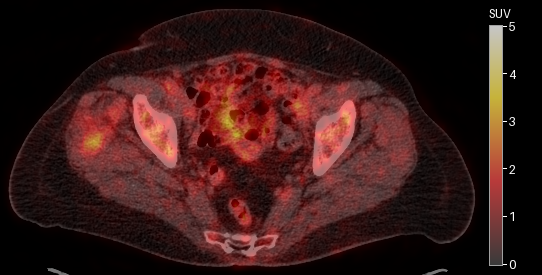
[18F]FDG PET/CT, transverse slice; fused image.
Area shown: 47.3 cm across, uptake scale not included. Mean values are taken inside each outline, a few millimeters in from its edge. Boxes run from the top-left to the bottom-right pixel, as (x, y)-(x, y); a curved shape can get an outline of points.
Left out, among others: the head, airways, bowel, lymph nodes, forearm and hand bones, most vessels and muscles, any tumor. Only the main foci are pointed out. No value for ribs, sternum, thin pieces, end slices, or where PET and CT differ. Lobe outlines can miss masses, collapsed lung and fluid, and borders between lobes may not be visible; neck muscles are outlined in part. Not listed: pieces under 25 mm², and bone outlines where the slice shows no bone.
Pelvis.
The left external iliac or femoral artery is at (309, 83)-(322, 94). Right external iliac or femoral artery: (164, 78)-(177, 89). The left external iliac or femoral vein is at (296, 90)-(312, 126), SUVmean 1.9. The right iliac or femoral vein is at (175, 87)-(194, 128). The left gluteus maximus is at outline (370, 176) (391, 181) (394, 186) (392, 194) (376, 205) (330, 220) (312, 229) (302, 239) (283, 242) (287, 227) (307, 206) (333, 190), SUVmean 0.6. Right gluteus maximus outline (87, 172) (134, 176) (165, 190) (194, 216) (202, 233) (202, 242) (192, 242) (177, 226) (152, 212) (103, 194) (87, 178): SUVmean 0.6. Left gluteus medius (327, 109)-(411, 183): SUVmean 0.8. Right gluteus medius (67, 107)-(166, 182): SUVmean 1.3. Left gluteus minimus, outline (366, 103) (376, 109) (371, 134) (356, 151) (340, 160) (358, 134) (361, 107), SUVmean 0.8. Right gluteus minimus, outline (113, 99) (122, 99) (129, 126) (148, 147) (152, 157) (139, 151) (110, 122) (107, 106), SUVmean 1.3. The left iliopsoas is at (312, 81)-(367, 115), SUVmean 0.9. Right iliopsoas (123, 78)-(180, 118): SUVmean 0.8. The left ilium is at (313, 101)-(354, 175), SUVmean 1.7. Right ilium (133, 95)-(177, 166): SUVmean 1.9. The sacrum is at (204, 230)-(277, 255), SUVmean 1.1.